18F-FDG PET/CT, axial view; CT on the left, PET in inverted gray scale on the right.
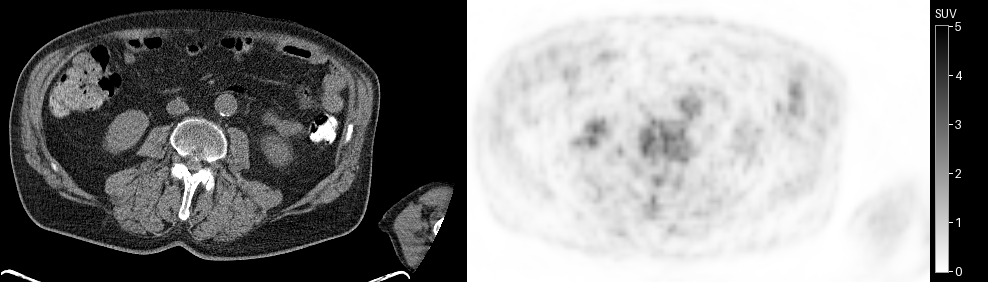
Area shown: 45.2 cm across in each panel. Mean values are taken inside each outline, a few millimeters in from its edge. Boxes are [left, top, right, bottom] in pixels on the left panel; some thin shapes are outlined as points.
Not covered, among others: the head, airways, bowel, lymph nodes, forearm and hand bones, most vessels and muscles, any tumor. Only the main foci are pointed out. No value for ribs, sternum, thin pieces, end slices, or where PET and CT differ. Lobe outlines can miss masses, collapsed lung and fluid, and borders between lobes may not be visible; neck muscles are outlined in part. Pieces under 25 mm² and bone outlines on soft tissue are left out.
Abdomen.
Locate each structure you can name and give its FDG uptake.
The left kidney is at [263, 136, 290, 164]. Right kidney [105, 110, 148, 152]: SUVmean 1.7. Aorta [214, 93, 236, 115]: SUVmean 1.8. Inferior vena cava, [166, 98, 188, 114], SUVmean 0.9. Left deep back muscles [194, 184, 256, 238]: SUVmean 0.7. Right deep back muscles, [115, 175, 179, 232], SUVmean 0.7. The left psoas is at [229, 130, 248, 172], SUVmean 0.5. Right psoas [139, 127, 167, 158]: SUVmean 0.8. Vertebrae (parts of three levels) [171, 119, 227, 161] and [175, 165, 207, 207] and [206, 173, 213, 190] and [179, 205, 188, 218]: SUVmean 2.1.